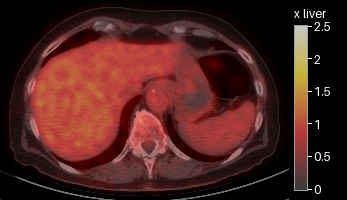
18F-FDG PET/CT, axial view; PET fused with CT.
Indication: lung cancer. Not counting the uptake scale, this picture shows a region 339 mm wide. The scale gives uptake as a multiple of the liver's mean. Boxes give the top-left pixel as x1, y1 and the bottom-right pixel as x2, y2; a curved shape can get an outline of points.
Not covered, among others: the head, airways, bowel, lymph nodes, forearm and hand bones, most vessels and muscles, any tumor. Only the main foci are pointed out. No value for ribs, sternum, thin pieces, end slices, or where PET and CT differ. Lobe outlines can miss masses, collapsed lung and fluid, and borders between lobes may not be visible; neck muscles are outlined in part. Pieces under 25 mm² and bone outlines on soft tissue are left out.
Lower chest and upper abdomen.
On this slice:
Liver: x1=33 y1=39 x2=187 y2=160; here 1.0 times the whole liver's mean
Left lower lobe: outline 168,119 176,137 186,147 199,155 215,157 215,160 195,159 180,150 168,131
Right lower lobe: outline 135,97 138,99 129,110 127,137 118,154 105,163 87,168 66,163 92,160 106,152 119,137 125,106
Right middle lobe: outline 83,30 88,30 94,37 49,55 63,42 68,41
Left upper lobe: x1=221 y1=44 x2=228 y2=47
Spleen: x1=177 y1=101 x2=253 y2=155; mean uptake 0.7 times the liver's
Stomach: x1=160 y1=55 x2=212 y2=122; mean uptake 0.5 times the liver's
Aorta: x1=145 y1=89 x2=167 y2=111
Inferior vena cava: x1=125 y1=91 x2=133 y2=97
Left deep back muscles: x1=154 y1=157 x2=197 y2=177; mean uptake 0.3 times the liver's
Right deep back muscles: x1=100 y1=161 x2=145 y2=179; mean uptake 0.3 times the liver's
Vertebrae (parts of two levels): x1=130 y1=114 x2=166 y2=156 and x1=144 y1=158 x2=153 y2=177; mean uptake 0.8 times the liver's
Right ribs: x1=42 y1=42 x2=59 y2=57 and x1=28 y1=80 x2=34 y2=93 and x1=30 y1=118 x2=38 y2=138 and x1=113 y1=141 x2=130 y2=162 and x1=59 y1=162 x2=79 y2=173
Left ribs: x1=239 y1=50 x2=252 y2=63 and x1=255 y1=81 x2=262 y2=95 and x1=255 y1=113 x2=262 y2=130 and x1=166 y1=138 x2=190 y2=160 and x1=224 y1=148 x2=242 y2=163